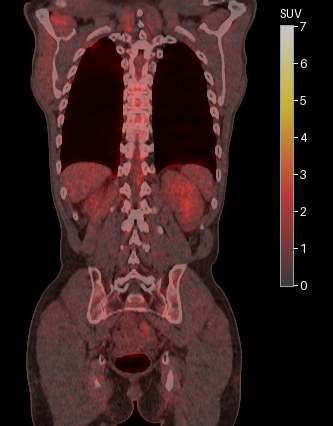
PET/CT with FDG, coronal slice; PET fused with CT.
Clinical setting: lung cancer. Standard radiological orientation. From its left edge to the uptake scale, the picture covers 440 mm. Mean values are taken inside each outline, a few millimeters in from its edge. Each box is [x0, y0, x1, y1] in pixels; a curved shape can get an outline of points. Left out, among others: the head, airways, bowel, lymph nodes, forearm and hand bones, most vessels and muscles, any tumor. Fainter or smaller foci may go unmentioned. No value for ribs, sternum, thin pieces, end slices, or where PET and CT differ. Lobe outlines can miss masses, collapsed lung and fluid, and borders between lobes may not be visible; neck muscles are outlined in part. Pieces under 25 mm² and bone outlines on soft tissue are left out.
The plane lies in the back part of the trunk.
[{"structure": "left kidney", "location": "[162, 171, 203, 230]", "uptake": "SUVmean 1.8, above the liver"}, {"structure": "right kidney", "location": "[81, 203, 91, 213]"}, {"structure": "liver", "location": "[63, 161, 110, 202]", "uptake": "SUVmean 1.4"}, {"structure": "left lower lobe", "location": "[152, 54, 215, 175]", "uptake": "SUVmean 0.4, well below the liver"}, {"structure": "right lower lobe", "location": "[60, 73, 122, 172]", "uptake": "SUVmean 0.4, well below the liver"}, {"structure": "left upper lobe", "location": "[163, 41, 197, 61]"}, {"structure": "right upper lobe", "location": "[73, 38, 122, 83]", "uptake": "SUVmean 0.7, below the liver"}, {"structure": "spleen", "location": "[180, 165, 212, 200]", "uptake": "SUVmean 1.3, similar to the liver"}, {"structure": "left deep back muscles", "location": "[141, 233, 167, 269] and [144, 8, 161, 37]", "uptake": "SUVmean 0.9"}, {"structure": "right deep back muscles", "location": "[97, 218, 127, 277] and [118, 11, 137, 37]", "uptake": "SUVmean 0.8"}, {"structure": "left gluteus maximus", "location": "[176, 313, 230, 425]", "uptake": "SUVmean 0.5"}, {"structure": "right gluteus maximus", "location": "[37, 302, 107, 425]", "uptake": "SUVmean 0.5"}, {"structure": "left gluteus medius", "location": "[181, 270, 209, 337]", "uptake": "SUVmean 0.7"}, {"structure": "right gluteus medius", "location": "[61, 268, 90, 327]", "uptake": "SUVmean 0.7"}, {"structure": "left ilium", "location": "[165, 263, 186, 322]", "uptake": "SUVmean 1.3"}, {"structure": "left ischium", "location": "[165, 368, 173, 391]"}, {"structure": "left hip bone", "location": "[163, 351, 168, 365]"}, {"structure": "right ilium", "location": "[87, 266, 104, 324]", "uptake": "SUVmean 1.2"}, {"structure": "right hip bone", "location": "[98, 355, 103, 365]"}, {"structure": "right ischium", "location": "[95, 377, 100, 387]"}, {"structure": "sacrum", "location": "[102, 278, 166, 316]", "uptake": "SUVmean 1.1"}, {"structure": "left clavicle", "location": "[204, 0, 222, 5]"}, {"structure": "right clavicle", "location": "[56, 0, 64, 5]"}, {"structure": "left scapula", "location": "outline 230,0 243,4 244,10 231,21 228,29 220,38 223,56 224,93 223,100 219,104 217,99 222,93 223,83 218,39 212,33 206,33 201,29 201,24 204,23 208,30 218,30 221,24 230,16 228,7", "uptake": "SUVmean 0.7"}, {"structure": "right scapula", "location": "outline 41,8 46,9 48,20 51,26 51,29 53,30 53,33 55,36 64,36 65,38 66,36 69,36 73,30 73,35 71,35 66,40 64,40 63,38 59,39 58,50 54,54 54,68 56,71 56,80 54,85 56,89 60,90 61,92 59,97 55,97 52,83 52,64 53,63 54,54 57,48 57,43 55,39 51,35 49,35 43,24 41,22 39,22 36,16 37,9", "uptake": "SUVmean 0.7"}, {"structure": "vertebrae (parts of 17 levels)", "location": "[137, 9, 141, 16] and [138, 21, 142, 27] and [138, 30, 145, 38] and [122, 34, 162, 50] and [127, 49, 136, 57] and [144, 51, 153, 57] and [127, 62, 134, 78] and [141, 64, 147, 78] and [126, 79, 148, 93] and [125, 96, 148, 108] and [126, 111, 148, 125] and [125, 128, 147, 142] and [124, 143, 134, 157] and [138, 143, 147, 157] and [122, 161, 131, 174] and [141, 161, 147, 174] and [120, 182, 129, 196] and [141, 182, 150, 194] and [120, 199, 155, 230] and [110, 206, 113, 209] and [121, 220, 125, 230] and [144, 221, 147, 232] and [157, 225, 162, 232] and [129, 231, 144, 247] and [120, 244, 122, 249] and [145, 244, 148, 250] and [128, 250, 138, 262] and [118, 270, 150, 284]", "uptake": "SUVmean 1.7"}, {"structure": "right ribs", "location": "outline 104,26 110,28 110,31 98,33 97,35 94,35 93,37 85,40 92,32 98,30 99,28 103,28 and [110, 34, 120, 40] and [116, 45, 123, 53] and [73, 49, 83, 61] and [121, 58, 127, 68] and [67, 66, 75, 78] and [123, 73, 126, 85] and [63, 84, 70, 93] and [123, 90, 126, 100] and [59, 99, 66, 110] and [123, 105, 126, 113] and [57, 116, 63, 127] and [123, 124, 125, 130] and [55, 135, 60, 145] and [120, 145, 123, 153] and [55, 161, 60, 174] and [118, 167, 122, 175] and [60, 188, 65, 198] and [73, 214, 76, 219]"}, {"structure": "left ribs", "location": "[175, 26, 194, 40] and [163, 36, 174, 42] and [155, 51, 162, 57] and [196, 53, 206, 65] and [149, 62, 155, 70] and [148, 71, 153, 85] and [205, 73, 212, 85] and [148, 90, 151, 98] and [207, 92, 215, 104] and [149, 107, 151, 113] and [210, 109, 218, 119] and [213, 124, 219, 136] and [149, 124, 151, 132] and [215, 145, 221, 157] and [149, 145, 153, 151] and [148, 165, 153, 172] and [216, 169, 220, 181] and [212, 199, 216, 207]"}]